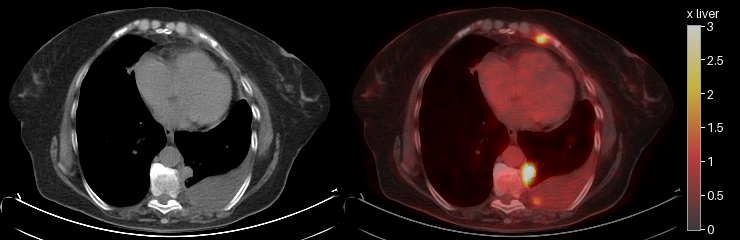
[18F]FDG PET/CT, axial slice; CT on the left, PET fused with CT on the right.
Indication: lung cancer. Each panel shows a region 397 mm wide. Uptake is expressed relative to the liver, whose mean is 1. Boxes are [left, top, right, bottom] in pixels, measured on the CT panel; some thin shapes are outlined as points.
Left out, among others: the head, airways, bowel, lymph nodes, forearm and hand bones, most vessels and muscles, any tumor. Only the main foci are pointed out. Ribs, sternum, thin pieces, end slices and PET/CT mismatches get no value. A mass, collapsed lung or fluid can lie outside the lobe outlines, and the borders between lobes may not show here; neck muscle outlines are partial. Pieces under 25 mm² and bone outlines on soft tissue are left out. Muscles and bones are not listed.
Chest.
| Structure | Location | Uptake |
|---|---|---|
| left lower lobe | [174, 104, 250, 187] | mean uptake 0.3 times the liver's |
| right lower lobe | [77, 96, 164, 206] | mean uptake 0.2 times the liver's |
| right middle lobe | [80, 37, 148, 99] | mean uptake 0.1 times the liver's |
| left upper lobe | [237, 100, 250, 120] | - |
| myocardium | outline 207,70 218,70 227,76 231,96 225,112 217,121 199,126 194,120 207,118 218,109 224,96 224,85 215,76 197,85 182,82 | - |
| left atrium | [156, 99, 192, 126] | mean uptake 0.7 times the liver's |
| right atrium | [133, 56, 172, 109] | mean uptake 0.8 times the liver's |
| left ventricle | [177, 77, 223, 119] | mean uptake 0.8 times the liver's |
| right ventricle | [159, 49, 215, 83] | mean uptake 0.7 times the liver's |
| aorta | [159, 146, 181, 166] | mean uptake 0.9 times the liver's |
A focus of increased uptake lies in the chest, left of the midline, next to the left lower lobe and the spine, at [177, 162, 193, 186]; peak over 3 x liver, where the scale ends. A focus of increased uptake lies in the chest, left of the midline, at [192, 34, 204, 43]; peak over 3 x liver, where the scale ends. Focal uptake in the chest, left of the midline, at [191, 198, 196, 203]: peak uptake 1.5 times the liver's mean.